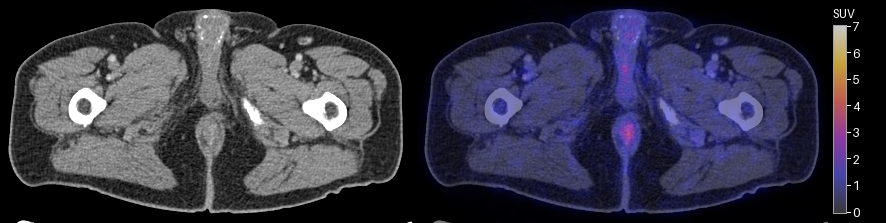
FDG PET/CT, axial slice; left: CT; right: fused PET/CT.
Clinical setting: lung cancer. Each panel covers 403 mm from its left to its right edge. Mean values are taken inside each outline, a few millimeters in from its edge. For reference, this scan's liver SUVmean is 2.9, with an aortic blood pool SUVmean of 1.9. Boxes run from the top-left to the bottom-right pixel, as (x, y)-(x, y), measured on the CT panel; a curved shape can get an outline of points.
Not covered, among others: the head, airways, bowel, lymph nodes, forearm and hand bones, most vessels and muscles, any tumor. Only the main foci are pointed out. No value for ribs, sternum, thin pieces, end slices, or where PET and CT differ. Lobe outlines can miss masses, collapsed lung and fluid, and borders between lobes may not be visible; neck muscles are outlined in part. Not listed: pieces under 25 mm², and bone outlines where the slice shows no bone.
Pelvic level.
| Structure | Location | Uptake |
|---|---|---|
| left gluteus maximus | (249, 144)-(356, 193) | SUVmean 0.6 |
| right gluteus maximus | (60, 137)-(171, 186) | SUVmean 0.6 |
| left ischium | (244, 98)-(262, 123) | - |
| left femur | (303, 92)-(346, 129) | SUVmean 0.9 |
| right femur | (68, 88)-(105, 124) | SUVmean 1.0 |